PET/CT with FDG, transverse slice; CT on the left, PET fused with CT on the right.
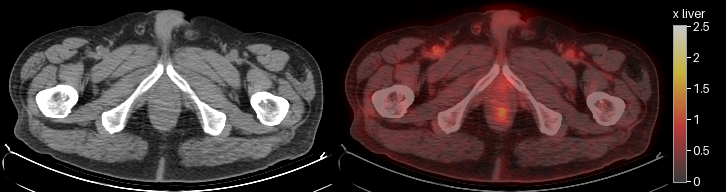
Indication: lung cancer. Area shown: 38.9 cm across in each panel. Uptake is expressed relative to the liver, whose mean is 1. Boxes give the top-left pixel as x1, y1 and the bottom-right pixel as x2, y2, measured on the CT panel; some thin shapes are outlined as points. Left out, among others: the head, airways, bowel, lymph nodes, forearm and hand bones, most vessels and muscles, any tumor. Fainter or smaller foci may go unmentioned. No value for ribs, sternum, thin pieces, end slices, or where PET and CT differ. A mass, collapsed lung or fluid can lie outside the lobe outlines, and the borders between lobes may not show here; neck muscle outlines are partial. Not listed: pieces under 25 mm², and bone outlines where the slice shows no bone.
Pelvic level.
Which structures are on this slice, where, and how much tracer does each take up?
Anatomy and uptake:
- Left gluteus maximus: x1=181 y1=135 x2=287 y2=166; mean uptake 0.2 times the liver's
- Right gluteus maximus: x1=32 y1=122 x2=145 y2=160; mean uptake 0.3 times the liver's
- Left iliopsoas: x1=249 y1=67 x2=269 y2=89; mean uptake 0.3 times the liver's
- Right iliopsoas: x1=61 y1=63 x2=82 y2=84; mean uptake 0.4 times the liver's
- Left ischium and pubic bone: outline 169,64 202,103 225,115 224,125 218,134 213,135 204,130 199,108 168,75; mean uptake 0.4 times the liver's
- Right ischium and pubic bone: outline 159,64 162,72 130,103 122,128 109,132 103,125 102,114 127,100; mean uptake 0.4 times the liver's
- Left femur: x1=251 y1=91 x2=288 y2=125; mean uptake 0.3 times the liver's
- Right femur: x1=35 y1=85 x2=77 y2=118; mean uptake 0.3 times the liver's